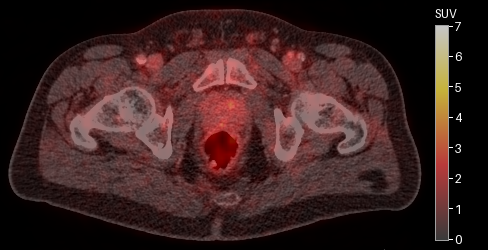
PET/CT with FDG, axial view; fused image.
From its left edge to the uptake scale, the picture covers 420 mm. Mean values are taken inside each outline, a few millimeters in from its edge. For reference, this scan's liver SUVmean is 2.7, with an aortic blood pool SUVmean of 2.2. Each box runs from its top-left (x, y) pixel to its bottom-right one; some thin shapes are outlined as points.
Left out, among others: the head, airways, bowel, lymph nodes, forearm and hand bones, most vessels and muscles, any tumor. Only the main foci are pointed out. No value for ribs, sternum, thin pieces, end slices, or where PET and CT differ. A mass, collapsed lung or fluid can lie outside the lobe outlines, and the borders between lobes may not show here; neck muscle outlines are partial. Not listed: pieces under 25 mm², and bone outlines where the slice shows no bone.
The slice passes through the pelvis.
Structures:
Right femoral artery: (136, 55) to (145, 63)
Left femoral vein: (287, 58) to (297, 66)
Right femoral vein: (147, 55) to (161, 67)
Left gluteus maximus: (246, 142) to (392, 212); SUVmean about 0.5
Right gluteus maximus: (44, 142) to (200, 217); SUVmean about 0.6
Right gluteus medius: (55, 115) to (68, 137)
Left iliopsoas: (310, 61) to (345, 98); SUVmean about 0.8
Right iliopsoas: (99, 59) to (131, 86); SUVmean about 0.7
Left acetabulum and ischium: (275, 108) to (303, 161); SUVmean about 0.9
Left pubic bone: (226, 56) to (255, 89); SUVmean about 1.5
Right acetabulum and ischium: (136, 107) to (172, 160); SUVmean about 0.8
Right pubic bone: (193, 59) to (223, 91); SUVmean about 1.6
Coccyx or lowest sacrum: (219, 193) to (232, 204)
Left femur: (291, 91) to (367, 153); SUVmean about 0.7
Right femur: (70, 86) to (155, 148); SUVmean about 0.7